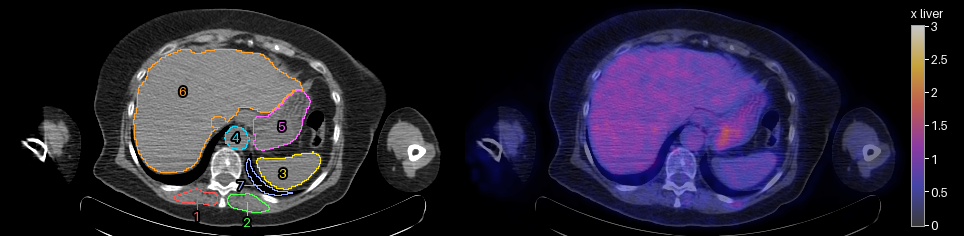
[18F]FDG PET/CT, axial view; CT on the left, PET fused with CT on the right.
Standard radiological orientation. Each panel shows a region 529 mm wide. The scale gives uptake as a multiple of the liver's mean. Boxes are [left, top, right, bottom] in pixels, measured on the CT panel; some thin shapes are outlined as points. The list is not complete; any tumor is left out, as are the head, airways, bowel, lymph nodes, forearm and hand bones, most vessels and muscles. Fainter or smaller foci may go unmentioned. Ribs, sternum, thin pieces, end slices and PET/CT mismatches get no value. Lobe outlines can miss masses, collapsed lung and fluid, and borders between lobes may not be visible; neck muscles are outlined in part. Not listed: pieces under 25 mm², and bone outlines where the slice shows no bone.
Level of the lung bases and upper abdomen.
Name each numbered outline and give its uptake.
1: right deep back muscles, mean uptake 0.5 times the liver's
2: left deep back muscles, mean uptake 0.5 times the liver's
3: spleen, mean uptake 0.7 times the liver's
4: aorta, mean uptake 0.8 times the liver's
5: stomach, mean uptake 1.1 times the liver's
6: liver, here 1.0 times the whole liver's mean
7: left lower lobe
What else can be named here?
Right lower lobe: outline 224,128 226,130 211,149 204,170 186,184 168,184 154,179 142,166 141,162 151,172 163,176 178,176 190,172 200,165 207,146
Inferior vena cava: [212, 117, 226, 126]
Left humerus: [408, 144, 424, 160]
Right humerus: [30, 139, 46, 157]
Vertebrae (parts of two levels): [208, 148, 240, 194] and [219, 199, 224, 206]; mean uptake 0.6 times the liver's
Right ribs: [161, 49, 171, 53] and [137, 70, 144, 79] and [128, 102, 132, 114] and [129, 143, 137, 164] and [158, 183, 181, 190]
Left ribs: [315, 64, 324, 71] and [333, 90, 339, 102] and [334, 124, 339, 141] and [307, 168, 329, 191] and [255, 192, 277, 202]